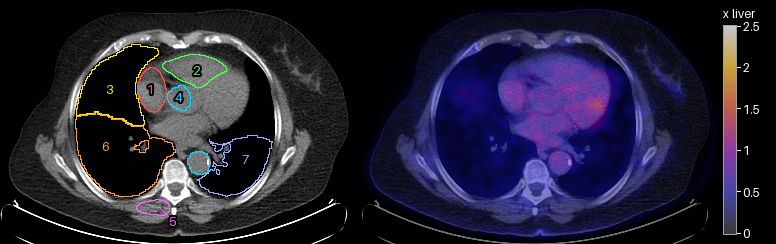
[18F]FDG PET/CT, axial view; CT on the left, PET fused with CT on the right.
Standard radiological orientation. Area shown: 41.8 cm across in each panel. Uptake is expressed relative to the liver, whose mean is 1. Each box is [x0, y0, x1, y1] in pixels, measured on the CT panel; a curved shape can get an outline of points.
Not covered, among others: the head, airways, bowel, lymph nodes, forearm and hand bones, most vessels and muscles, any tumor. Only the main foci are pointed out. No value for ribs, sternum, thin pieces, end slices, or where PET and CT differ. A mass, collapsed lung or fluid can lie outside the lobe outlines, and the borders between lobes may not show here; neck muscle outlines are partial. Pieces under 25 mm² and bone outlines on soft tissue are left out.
Chest.
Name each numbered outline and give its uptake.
1: right atrium, about 0.8 x liver
2: right ventricle, about 0.7 x liver
3: middle lobe of the right lung, about 0.4 x liver
4: aorta, about 0.7 x liver
5: right paraspinal muscles, about 0.4 x liver
6: lower lobe of the right lung, about 0.3 x liver
7: lower lobe of the left lung, about 0.3 x liver
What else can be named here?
Upper lobe of the left lung: outline 249,61 254,62 266,76 273,111 272,140 257,134 247,134 222,143 214,142 210,138 219,134 230,135 247,126 251,103 257,95 260,81 257,73 246,68; about 0.2 x liver
Heart muscle: [198, 72, 247, 125]; about 0.9 x liver
Left atrium: [158, 111, 208, 141]; about 0.7 x liver
Left ventricle: [215, 84, 234, 108] and [196, 94, 203, 105]
Left paraspinal muscles: [180, 200, 214, 214]; about 0.3 x liver
Left scapula: [281, 147, 294, 164]
Right scapula: [55, 155, 76, 179]
Sternum: [169, 36, 186, 47]
Vertebrae (parts of three levels): [163, 160, 187, 193] and [161, 192, 190, 204] and [172, 207, 175, 214]
Right ribs: [97, 43, 117, 60] and [70, 83, 80, 117] and outline 76,161 86,175 112,202 106,201 88,186 76,166 and [143, 180, 163, 198]
Left ribs: [245, 50, 271, 79] and [275, 109, 280, 141] and outline 267,172 268,174 264,182 249,198 237,204 231,203 250,189 and [187, 178, 201, 194]